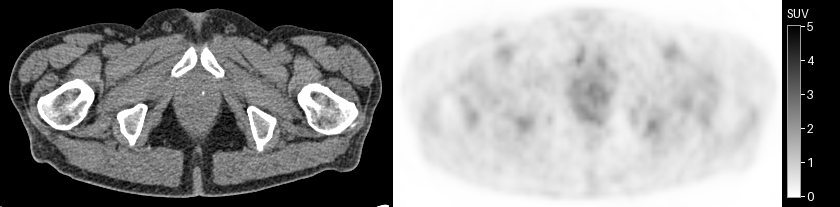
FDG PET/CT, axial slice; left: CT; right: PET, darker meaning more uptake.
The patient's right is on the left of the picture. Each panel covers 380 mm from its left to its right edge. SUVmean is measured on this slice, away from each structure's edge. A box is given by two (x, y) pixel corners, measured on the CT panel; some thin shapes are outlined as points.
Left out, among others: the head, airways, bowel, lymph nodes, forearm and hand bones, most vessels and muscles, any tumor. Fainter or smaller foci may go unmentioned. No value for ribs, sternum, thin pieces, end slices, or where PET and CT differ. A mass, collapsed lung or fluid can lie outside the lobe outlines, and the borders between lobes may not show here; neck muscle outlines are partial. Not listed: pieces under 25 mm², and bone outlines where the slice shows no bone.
Pelvic level.
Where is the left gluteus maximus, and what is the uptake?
At (215, 141)-(342, 183); SUVmean 0.6.
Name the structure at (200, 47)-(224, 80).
Left pubic bone, SUVmean 1.6.
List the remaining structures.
Right iliopsoas: (74, 54)-(100, 78); SUVmean 0.8
Left ischium: (248, 107)-(274, 150); SUVmean 1.5
Left femur: (298, 83)-(357, 134); SUVmean 0.8
Right pubic bone: (171, 47)-(196, 77); SUVmean 1.5
Right gluteus maximus: (54, 138)-(179, 184); SUVmean 0.6
Left iliopsoas: (294, 58)-(318, 81); SUVmean 1.0
Right ischium: (117, 104)-(147, 144); SUVmean 1.5
Right femur: (37, 79)-(93, 129); SUVmean 0.8